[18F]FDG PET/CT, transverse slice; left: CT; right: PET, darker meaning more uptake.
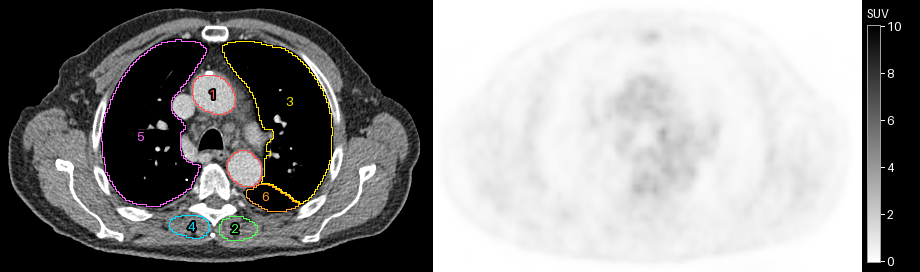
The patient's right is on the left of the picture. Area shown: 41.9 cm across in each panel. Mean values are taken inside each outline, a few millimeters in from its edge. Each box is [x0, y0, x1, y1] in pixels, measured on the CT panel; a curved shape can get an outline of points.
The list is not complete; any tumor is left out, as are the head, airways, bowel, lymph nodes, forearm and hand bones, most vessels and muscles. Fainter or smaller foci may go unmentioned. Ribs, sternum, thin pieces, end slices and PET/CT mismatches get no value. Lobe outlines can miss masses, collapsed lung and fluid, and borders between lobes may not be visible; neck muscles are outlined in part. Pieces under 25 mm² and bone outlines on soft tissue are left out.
Thoracic level.
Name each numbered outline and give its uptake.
1: aorta, mean SUV 1.9
2: left paraspinal muscles, mean SUV 0.8
3: upper lobe of the left lung, mean SUV 0.4
4: right paraspinal muscles, mean SUV 0.8
5: upper lobe of the right lung, mean SUV 0.5
6: lower lobe of the left lung, mean SUV 0.4
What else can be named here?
Left scapula: outline 370,165 373,165 375,170 363,182 357,201 343,213 330,218 320,231 318,239 304,240 305,237 316,234 326,219 341,212 355,199 360,184 359,171 362,167
Right scapula: outline 57,159 72,164 72,188 75,195 108,229 121,233 120,240 113,236 98,235 100,223 75,199 70,190 69,175 56,167
Sternum: [201, 26, 228, 41]
Vertebra: [199, 164, 229, 198] and [189, 204, 235, 224]; mean SUV 2.0
Right ribs: [93, 101, 104, 147] and [95, 167, 109, 194] and [118, 207, 151, 220]
Left ribs: outline 303,55 328,82 337,104 338,121 333,117 323,85 319,83 and [330, 148, 342, 180] and [298, 196, 325, 218]